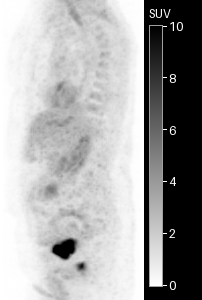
FDG PET maximum intensity projection (MIP), seen from the left side, from the shoulders to the upper thighs; darker means more uptake.
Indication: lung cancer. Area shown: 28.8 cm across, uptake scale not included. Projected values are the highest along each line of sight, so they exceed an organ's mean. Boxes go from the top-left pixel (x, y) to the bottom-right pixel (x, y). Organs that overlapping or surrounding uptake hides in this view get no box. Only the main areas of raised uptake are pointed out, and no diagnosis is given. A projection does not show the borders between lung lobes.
| Structure | Location | Uptake |
|---|---|---|
| heart | (35, 65) to (82, 111) | SUV up to 5.4 here |
| liver | (25, 95) to (101, 152) | around SUV 2.7 as projected |
| bladder | (45, 233) to (81, 261) | peak above the display maximum of SUV 10 |
| kidney region | (51, 128) to (97, 177) | SUV up to 5.2 here |
Focal uptake at the level of the lower neck or upper chest, at (68, 7) to (82, 26): SUV up to 4.3 here.
Further areas of uptake project over the abdomen or pelvis at (44, 184) to (56, 195) and (75, 262) to (86, 272); brightest of these: SUV up to 9.4 here.